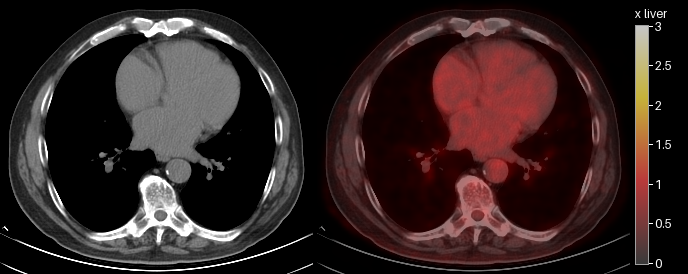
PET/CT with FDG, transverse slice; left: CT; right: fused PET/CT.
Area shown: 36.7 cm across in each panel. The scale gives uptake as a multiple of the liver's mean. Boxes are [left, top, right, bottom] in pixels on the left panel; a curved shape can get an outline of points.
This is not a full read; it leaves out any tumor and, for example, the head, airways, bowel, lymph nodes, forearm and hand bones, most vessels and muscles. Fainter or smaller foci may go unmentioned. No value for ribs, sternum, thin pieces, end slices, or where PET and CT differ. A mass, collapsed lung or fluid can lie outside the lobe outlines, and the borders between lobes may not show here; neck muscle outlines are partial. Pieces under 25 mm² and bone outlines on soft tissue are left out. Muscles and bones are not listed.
Thoracic level.
On this slice:
Left lower lobe: [181, 143, 272, 230]; mean uptake 0.2 times the liver's
Right lower lobe: [49, 127, 155, 231]; mean uptake 0.3 times the liver's
Right middle lobe: [45, 35, 144, 153]; mean uptake 0.1 times the liver's
Left upper lobe: [207, 42, 274, 149]; mean uptake 0.2 times the liver's
Myocardium: outline 217,63 228,65 238,73 241,95 231,117 219,128 208,130 203,125 218,117 230,102 233,91 230,76 224,71 218,71 193,89 177,86 201,69; mean uptake 0.6 times the liver's
Left atrium: [134, 108, 201, 152]; mean uptake 0.8 times the liver's
Right atrium: [115, 56, 162, 112]; mean uptake 0.8 times the liver's
Left ventricle: [173, 72, 232, 124]; mean uptake 0.8 times the liver's
Right ventricle: [152, 42, 220, 86]; mean uptake 0.7 times the liver's
Aorta: [167, 159, 190, 182]; mean uptake 0.8 times the liver's